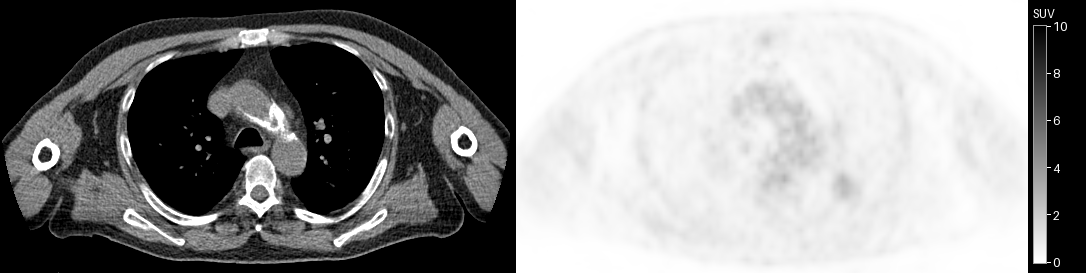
FDG PET/CT, axial view; left: CT; right: PET, darker meaning more uptake.
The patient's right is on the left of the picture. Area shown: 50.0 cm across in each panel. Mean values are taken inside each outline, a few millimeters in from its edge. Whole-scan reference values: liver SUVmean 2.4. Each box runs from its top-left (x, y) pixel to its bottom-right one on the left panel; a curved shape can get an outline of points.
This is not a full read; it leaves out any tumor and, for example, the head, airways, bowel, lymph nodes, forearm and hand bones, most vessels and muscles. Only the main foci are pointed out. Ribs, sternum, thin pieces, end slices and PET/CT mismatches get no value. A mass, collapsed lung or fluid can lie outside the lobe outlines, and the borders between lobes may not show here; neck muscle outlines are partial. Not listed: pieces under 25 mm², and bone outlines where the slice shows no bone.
Thoracic level.
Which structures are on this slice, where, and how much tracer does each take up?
Structures:
- Left lower lobe: (292, 176) to (357, 212); SUVmean 0.9, well below the liver
- Right lower lobe: (175, 206) to (211, 214)
- Left upper lobe: (272, 44) to (384, 192); SUVmean 0.5, well below the liver
- Right upper lobe: (127, 50) to (243, 206); SUVmean 0.5, well below the liver
- Aorta: (232, 83) to (276, 129) and (272, 133) to (307, 175); SUVmean 1.8, below the liver
- Left deep back muscles: (266, 209) to (300, 237); SUVmean 0.8
- Right deep back muscles: (218, 209) to (254, 235); SUVmean 0.6
- Left humerus: (451, 126) to (476, 156); SUVmean 0.5
- Right humerus: (32, 139) to (58, 170); SUVmean 0.6
- Left scapula: outline (382, 209) (385, 209) (386, 214) (377, 224) (355, 233) (339, 246) (335, 244) (336, 239) (367, 222)
- Right scapula: outline (127, 209) (134, 210) (166, 235) (180, 238) (183, 242) (177, 244) (153, 229) (144, 229) (129, 223) (124, 218); SUVmean 1.0
- Sternum: (239, 29) to (270, 46)
- Vertebra: (238, 156) to (278, 215); SUVmean 1.8
- Right ribs: (146, 56) to (170, 71) and (123, 90) to (134, 111) and (121, 136) to (131, 166) and outline (143, 187) (153, 193) (160, 203) (180, 215) (197, 218) (217, 216) (208, 222) (193, 225) (175, 222) (151, 205)
- Left ribs: (337, 44) to (357, 55) and (374, 70) to (387, 89) and (385, 115) to (393, 138) and outline (383, 159) (384, 172) (376, 188) (356, 211) (344, 219) (311, 222) (296, 215) (293, 208) (324, 218) (344, 215) (363, 199) (363, 192)